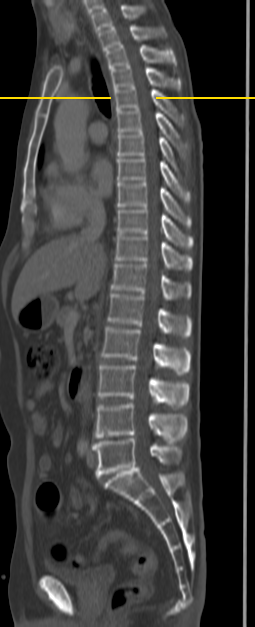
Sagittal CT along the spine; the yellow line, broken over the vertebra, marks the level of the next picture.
The line crosses the T5 vertebral body.
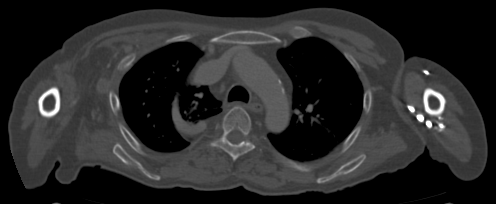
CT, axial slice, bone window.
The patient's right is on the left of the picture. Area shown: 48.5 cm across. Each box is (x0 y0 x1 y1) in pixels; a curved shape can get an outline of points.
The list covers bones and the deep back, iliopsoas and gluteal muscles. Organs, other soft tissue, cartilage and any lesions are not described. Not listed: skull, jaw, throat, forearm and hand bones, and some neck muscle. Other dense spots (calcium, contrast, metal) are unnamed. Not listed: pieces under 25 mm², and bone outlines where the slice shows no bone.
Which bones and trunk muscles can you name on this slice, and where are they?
On this slice:
- T5: (207 108 255 159)
- Sternum: (212 30 278 44)
- Left humerus: (423 88 445 119)
- Right humerus: (38 86 60 118)
- Left scapula: outline 361,154 364,155 364,159 353,170 324,182 317,180 331,175
- Right scapula: outline 117,143 147,172 158,176 158,178 151,178 136,165 122,161 113,151
- Left paraspinal muscles: (239 154 273 176)
- Right paraspinal muscles: (194 151 229 174)
- Right ribs: (166 35 189 42) and (117 55 133 68) and (110 92 119 114) and (120 126 145 154)
- Left ribs: (296 28 310 37) and (345 54 359 71) and (364 91 370 113) and (342 128 359 151)